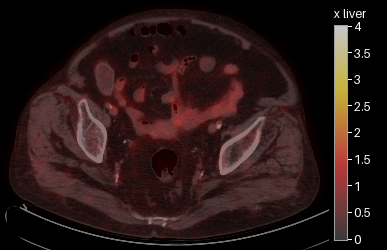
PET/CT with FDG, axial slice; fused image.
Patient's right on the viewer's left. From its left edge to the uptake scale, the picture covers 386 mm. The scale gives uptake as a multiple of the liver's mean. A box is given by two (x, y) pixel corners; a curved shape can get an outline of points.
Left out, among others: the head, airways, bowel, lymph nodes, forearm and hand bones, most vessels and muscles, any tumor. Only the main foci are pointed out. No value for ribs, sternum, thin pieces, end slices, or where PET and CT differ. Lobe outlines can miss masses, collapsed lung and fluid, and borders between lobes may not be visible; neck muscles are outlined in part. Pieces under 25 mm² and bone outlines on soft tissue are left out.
The slice passes through the pelvis.
On this slice:
- Left external iliac artery: (216, 121)-(221, 128)
- Right external iliac artery: (105, 103)-(110, 108)
- Left external iliac vein: (208, 124)-(216, 133)
- Right external iliac vein: (109, 107)-(116, 115)
- Left gluteus maximus: (186, 178)-(294, 223); mean uptake 0.3 times the liver's
- Right gluteus maximus: outline (33, 156) (73, 179) (108, 194) (131, 215) (132, 220) (123, 222) (79, 200) (43, 187) (32, 171); mean uptake 0.4 times the liver's
- Left gluteus medius: (240, 127)-(300, 179); mean uptake 0.3 times the liver's
- Right gluteus medius: (29, 105)-(61, 162); mean uptake 0.4 times the liver's
- Left gluteus minimus: outline (274, 121) (281, 121) (286, 126) (267, 151) (247, 168) (238, 170) (262, 141) (267, 126); mean uptake 0.3 times the liver's
- Right gluteus minimus: (52, 103)-(83, 156); mean uptake 0.3 times the liver's
- Left iliopsoas: outline (261, 110) (265, 112) (264, 114) (238, 134) (231, 137) (223, 135) (226, 129) (244, 122)
- Right iliopsoas: outline (69, 92) (89, 99) (104, 110) (108, 116) (107, 123) (102, 124) (92, 114) (83, 99) (74, 99) (68, 94)
- Left hip bone: (219, 117)-(265, 174); mean uptake 0.4 times the liver's
- Right ilium: (77, 100)-(106, 162); mean uptake 0.4 times the liver's
- Coccyx or lowest sacrum: (134, 214)-(176, 225)